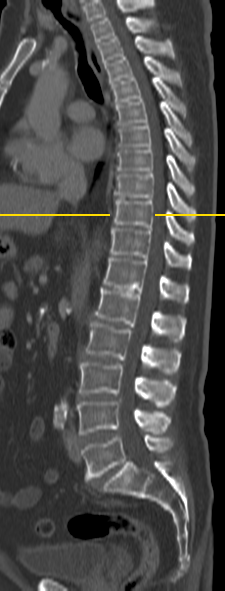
Sagittal CT along the spine; the yellow line, broken over the vertebra, marks the level of the next picture.
Level: T10.
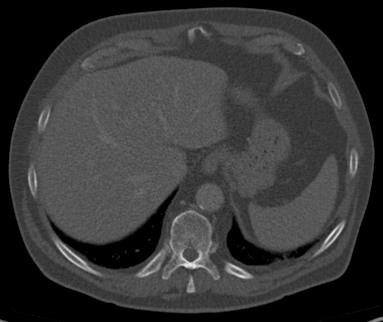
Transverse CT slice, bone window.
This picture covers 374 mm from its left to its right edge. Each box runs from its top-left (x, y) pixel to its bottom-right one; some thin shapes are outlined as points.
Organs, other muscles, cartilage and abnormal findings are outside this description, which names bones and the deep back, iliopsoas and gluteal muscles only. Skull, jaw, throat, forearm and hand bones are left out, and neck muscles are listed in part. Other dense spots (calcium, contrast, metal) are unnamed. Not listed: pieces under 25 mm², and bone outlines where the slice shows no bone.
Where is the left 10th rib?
At (225, 262) to (250, 278) and (211, 246) to (215, 253).
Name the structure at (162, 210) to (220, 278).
T10 vertebra.
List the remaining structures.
Left deep back muscles: (196, 272) to (250, 294)
Right 8th rib: (28, 165) to (36, 198)
Right 7th rib: (37, 108) to (49, 132)
Left 9th rib: (313, 222) to (343, 257)
Right deep back muscles: (130, 272) to (186, 292)
Left 7th rib: (328, 84) to (341, 107)
Left 8th rib: (350, 150) to (357, 178)
Part of T9: (187, 275) to (193, 292)
Right 10th rib: outline (165, 245) (169, 252) (164, 255) (159, 268) (144, 276) (136, 276)
Right 9th rib: outline (56, 239) (101, 275) (80, 268) (65, 257) (54, 241)